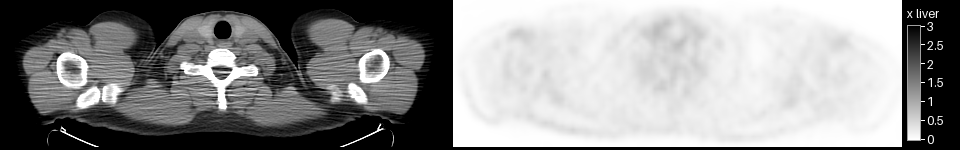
[18F]FDG PET/CT, axial slice; left: CT; right: PET, darker meaning more uptake.
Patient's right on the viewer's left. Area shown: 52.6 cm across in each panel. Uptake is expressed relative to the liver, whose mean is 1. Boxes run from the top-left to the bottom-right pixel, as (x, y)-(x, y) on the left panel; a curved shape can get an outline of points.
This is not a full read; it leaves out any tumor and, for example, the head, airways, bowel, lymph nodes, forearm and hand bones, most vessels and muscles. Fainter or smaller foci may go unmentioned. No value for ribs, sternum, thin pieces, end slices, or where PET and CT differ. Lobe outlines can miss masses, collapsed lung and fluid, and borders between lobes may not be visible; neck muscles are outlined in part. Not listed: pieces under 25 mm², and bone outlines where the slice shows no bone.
Lower neck.
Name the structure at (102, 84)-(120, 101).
Right clavicle.
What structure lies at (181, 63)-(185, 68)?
Right rib.
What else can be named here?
Right scapula: (77, 87)-(100, 107)
Left scapula: (349, 84)-(365, 102)
Right deep back muscles (part): (188, 79)-(213, 106); mean uptake 0.3 times the liver's
Vertebrae (parts of two levels): (209, 49)-(235, 64) and outline (211, 58) (216, 64) (210, 69) (218, 80) (224, 80) (231, 73) (233, 67) (228, 65) (230, 62) (236, 68) (253, 65) (257, 70) (255, 75) (235, 77) (224, 87) (224, 108) (219, 108) (218, 89) (210, 79) (203, 74) (192, 75) (185, 72) (189, 64) (204, 66)
Right thyroid lobe: (200, 25)-(212, 42)
Left humerus: (358, 49)-(388, 83); mean uptake 0.3 times the liver's
Left thyroid lobe: (234, 25)-(243, 40)
Left deep back muscles (part): (228, 83)-(250, 109); mean uptake 0.3 times the liver's
Right humerus: (57, 52)-(87, 88); mean uptake 0.3 times the liver's